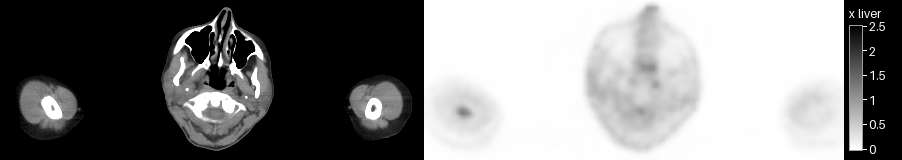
FDG PET/CT, axial view; left: CT; right: PET, darker meaning more uptake.
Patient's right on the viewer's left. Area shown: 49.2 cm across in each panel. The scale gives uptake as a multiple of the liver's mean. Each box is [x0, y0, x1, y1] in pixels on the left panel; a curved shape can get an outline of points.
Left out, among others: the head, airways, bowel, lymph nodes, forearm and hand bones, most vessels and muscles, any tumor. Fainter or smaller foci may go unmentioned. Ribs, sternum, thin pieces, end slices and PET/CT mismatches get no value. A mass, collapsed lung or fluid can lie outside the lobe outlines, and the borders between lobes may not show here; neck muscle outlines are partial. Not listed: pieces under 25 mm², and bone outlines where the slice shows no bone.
Level of the upper cervical spine.
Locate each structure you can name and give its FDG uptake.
Left humerus [366, 98, 381, 118]: about 0.4 x liver. Right humerus [41, 96, 61, 118]: about 0.4 x liver. Cervical vertebrae (parts of two levels): outline 215,92 228,96 244,109 233,115 223,108 219,97 212,96 199,112 199,117 184,104 204,93 and [211, 97, 218, 105].